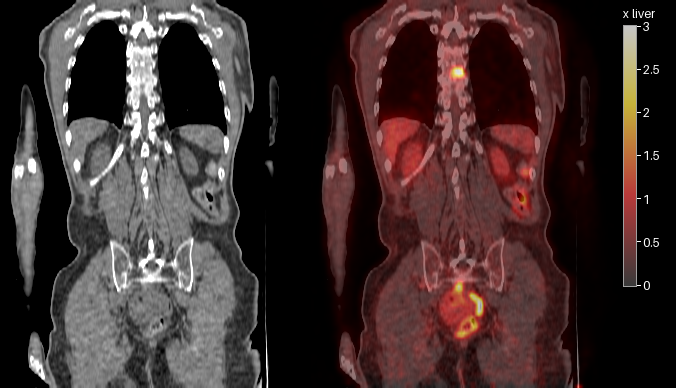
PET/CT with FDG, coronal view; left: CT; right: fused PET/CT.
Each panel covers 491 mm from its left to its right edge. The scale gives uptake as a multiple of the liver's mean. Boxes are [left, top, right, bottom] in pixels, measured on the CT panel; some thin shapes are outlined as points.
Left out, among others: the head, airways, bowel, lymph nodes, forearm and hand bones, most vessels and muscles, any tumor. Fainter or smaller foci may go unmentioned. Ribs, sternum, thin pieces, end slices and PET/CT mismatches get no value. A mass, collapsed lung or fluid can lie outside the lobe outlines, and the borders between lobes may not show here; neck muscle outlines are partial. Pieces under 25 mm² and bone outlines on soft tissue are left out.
The plane lies in the back part of the trunk.
Outlined structures:
- Left kidney: [180, 147, 197, 174]
- Right kidney: [91, 144, 109, 171]
- Liver: [70, 119, 107, 159]; here 1.1 times the whole liver's mean
- Left lower lobe: [159, 25, 225, 130]; mean uptake 0.3 times the liver's
- Right lower lobe: [67, 28, 125, 127]; mean uptake 0.3 times the liver's
- Right upper lobe: [86, 22, 115, 40]
- Spleen: [180, 125, 222, 152]; mean uptake 0.7 times the liver's
- Left deep back muscles: [148, 150, 190, 259] and [148, 6, 162, 24]; mean uptake 0.3 times the liver's
- Right deep back muscles: [103, 160, 146, 259] and [125, 3, 142, 24]; mean uptake 0.4 times the liver's
- Left gluteus maximus: [166, 263, 234, 387]; mean uptake 0.3 times the liver's
- Right gluteus maximus: [65, 257, 126, 387]; mean uptake 0.3 times the liver's
- Left gluteus medius: [194, 241, 215, 271]
- Right gluteus medius: [101, 247, 108, 268]
- Left ilium: [174, 238, 192, 290]; mean uptake 0.5 times the liver's
- Right ilium: [110, 241, 129, 290]; mean uptake 0.5 times the liver's
- Sacrum: [124, 253, 180, 287]; mean uptake 0.5 times the liver's
- Right humerus: [29, 160, 35, 171]
- Left scapula: outline 192,6 195,6 196,9 201,9 204,21 207,25 213,25 214,28 220,28 222,31 221,37 215,37 214,31 210,30 209,27 205,27 200,13 193,12
- Right scapula: outline 92,3 94,6 94,12 86,12 81,19 79,27 76,27 73,31 72,37 65,40 65,34 68,28 74,28 75,25 78,24 84,9 87,9 88,6 92,5
- Vertebrae (parts of 12 levels): [122, 9, 129, 18] and [143, 13, 146, 21] and [158, 13, 163, 21] and [133, 22, 151, 27] and [130, 28, 139, 37] and [145, 28, 155, 37] and [130, 47, 151, 65] and [130, 66, 152, 80] and [131, 81, 153, 96] and [133, 97, 138, 109] and [147, 97, 154, 109] and [131, 113, 140, 137] and [149, 113, 157, 130] and [130, 131, 135, 146] and [151, 131, 160, 146] and [141, 141, 148, 155] and [155, 153, 158, 159] and [141, 169, 146, 184] and [144, 188, 147, 196] and [149, 238, 152, 246]; mean uptake 0.6 times the liver's away from the focus
- Right ribs: [88, 13, 119, 24] and [119, 25, 126, 33] and [75, 38, 83, 46] and [127, 41, 131, 55] and [68, 56, 74, 68] and [66, 78, 69, 90] and [127, 94, 131, 105] and [63, 103, 66, 115] and [125, 116, 129, 124] and [66, 131, 70, 143] and [109, 144, 122, 168] and [74, 160, 79, 171] and [90, 178, 96, 187]
- Left ribs: [172, 13, 196, 24] and [158, 28, 167, 37] and [199, 34, 211, 46] and [152, 44, 157, 52] and [212, 59, 219, 68] and [154, 78, 156, 83] and [219, 81, 225, 93] and [154, 94, 159, 102] and [225, 106, 229, 121] and [158, 113, 163, 124] and [224, 138, 228, 152] and [165, 141, 170, 152] and [219, 169, 223, 180]
Focal uptake at the edge of the spine, at [142, 69, 154, 74]: peak above 3 times the liver's mean, the top of the scale.
There is increased uptake outside the named organs at [159, 294, 171, 315] and [162, 325, 163, 328] (brightest of these: peak above 3 times the liver's mean, the top of the scale). Uptake is also increased at [145, 285, 150, 290] and [149, 332, 152, 334] (brightest of these: peak uptake 2.7 times the liver's mean).